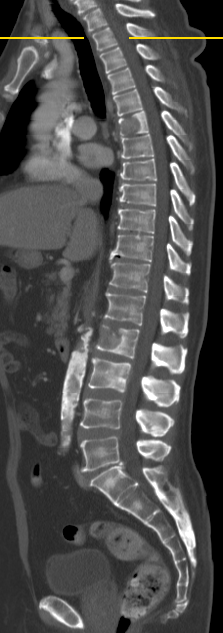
The yellow line on this side view shows where the following axial slice lies.
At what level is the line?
The slice is at T2.
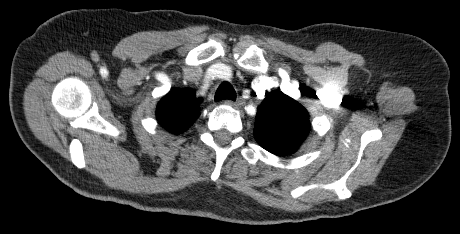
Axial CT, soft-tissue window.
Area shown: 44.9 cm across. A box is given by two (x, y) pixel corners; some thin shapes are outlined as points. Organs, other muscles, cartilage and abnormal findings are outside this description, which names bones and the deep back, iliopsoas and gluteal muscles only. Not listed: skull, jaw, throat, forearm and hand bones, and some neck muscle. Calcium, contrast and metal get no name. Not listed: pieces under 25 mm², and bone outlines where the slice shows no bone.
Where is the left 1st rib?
At (280, 77)-(300, 99).
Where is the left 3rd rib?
Outline (250, 144) (265, 149) (285, 164) (296, 157) (317, 153) (309, 162) (299, 167) (280, 167) (260, 159).
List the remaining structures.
Part of T3: (243, 149)-(257, 162) and (232, 137)-(243, 144)
Right deep back muscles: (181, 145)-(214, 175)
Right 1st rib: (152, 85)-(169, 96)
Left deep back muscles: (224, 154)-(254, 182)
Right scapula: (69, 101)-(118, 135) and (69, 140)-(84, 167)
Right humerus: (51, 77)-(93, 120)
Right clavicle: (185, 41)-(223, 64)
Left clavicle: (237, 45)-(267, 72)
Left scapula: outline (371, 129) (379, 130) (381, 135) (365, 146) (358, 164) (349, 174) (346, 180) (349, 196) (340, 198) (326, 188) (310, 188) (299, 197) (292, 194) (300, 186) (329, 184) (343, 176) (357, 160) (363, 133)
Right 2nd rib: (143, 119)-(156, 133)
T2 vertebra: (209, 105)-(242, 132) and outline (201, 136) (208, 137) (220, 148) (240, 145) (229, 151) (220, 166) (217, 178) (212, 178) (216, 165) (216, 151) (204, 142)
Left 2nd rib: (312, 117)-(328, 135)